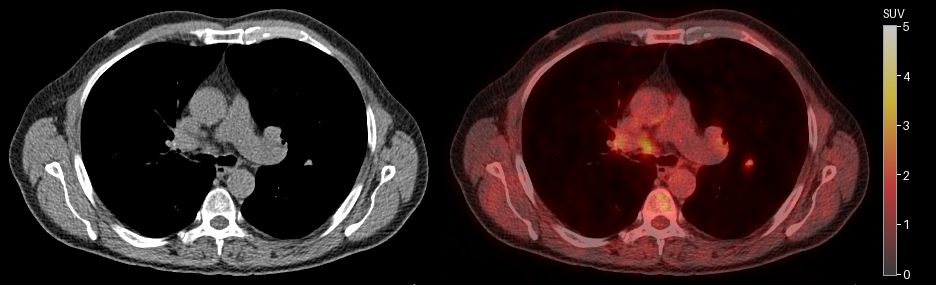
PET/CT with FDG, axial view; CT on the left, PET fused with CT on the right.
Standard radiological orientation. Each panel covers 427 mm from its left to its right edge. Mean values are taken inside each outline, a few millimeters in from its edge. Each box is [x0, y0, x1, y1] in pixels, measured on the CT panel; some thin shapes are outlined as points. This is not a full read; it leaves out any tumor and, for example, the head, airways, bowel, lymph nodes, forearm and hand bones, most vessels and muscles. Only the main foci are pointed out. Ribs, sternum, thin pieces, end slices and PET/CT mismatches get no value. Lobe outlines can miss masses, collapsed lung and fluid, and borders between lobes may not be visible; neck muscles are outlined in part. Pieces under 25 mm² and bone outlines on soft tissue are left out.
The slice passes through the chest.
Structures:
- Left lower lobe: [242, 167, 353, 238]; SUVmean 0.4
- Right lower lobe: [108, 165, 213, 237]; SUVmean 0.4
- Left upper lobe: [227, 39, 366, 178]; SUVmean 0.3
- Right upper lobe: [82, 44, 226, 204]; SUVmean 0.3
- Aorta: [190, 88, 226, 124] and [227, 168, 255, 198]; SUVmean 1.5
- Pulmonary artery: [214, 93, 273, 160]; SUVmean 1.3
- Left deep back muscles: [225, 239, 264, 260]; SUVmean 0.9
- Right deep back muscles: [179, 238, 215, 260]; SUVmean 1.2
- Left scapula: outline 385,166 394,168 393,175 383,182 382,188 375,193 372,208 361,224 347,235 346,229 359,222 368,212 373,189 381,180 381,172
- Right scapula: outline 53,162 60,166 69,203 75,212 89,223 95,235 94,239 89,235 84,222 67,204 61,181 47,171 46,166
- Sternum: [207, 29, 243, 43]
- Vertebrae (parts of two levels): outline 216,188 227,191 235,211 233,221 250,234 252,240 238,235 219,238 204,233 184,243 185,234 204,223 202,208 205,198 and [216, 239, 223, 253]; SUVmean 2.1
- Right ribs: outline 137,45 135,49 114,61 99,74 90,87 86,100 80,104 85,88 96,71 112,61 114,57 and outline 76,156 83,164 89,179 93,204 85,193 77,175 and [197, 212, 200, 221] and [114, 227, 166, 246] and [179, 232, 185, 238]
- Left ribs: [299, 31, 329, 53] and [367, 107, 375, 150] and outline 358,187 360,187 360,192 346,215 329,232 322,235 333,223 334,214 338,212 354,188
A focus of increased uptake lies in the chest, near the midline, at [203, 147, 210, 151]; peak SUV 3.0 in this picture.